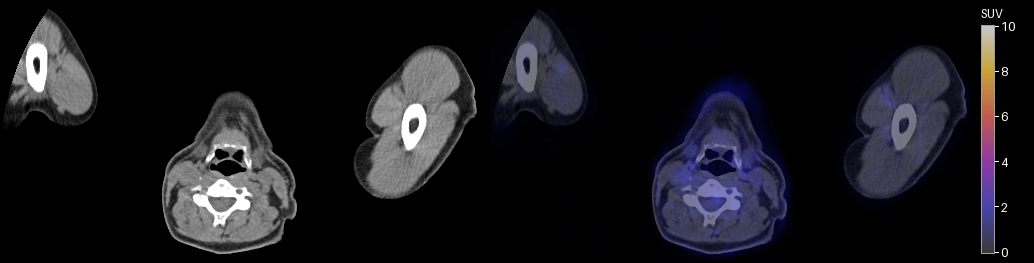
[18F]FDG PET/CT, transverse slice; CT on the left, PET fused with CT on the right.
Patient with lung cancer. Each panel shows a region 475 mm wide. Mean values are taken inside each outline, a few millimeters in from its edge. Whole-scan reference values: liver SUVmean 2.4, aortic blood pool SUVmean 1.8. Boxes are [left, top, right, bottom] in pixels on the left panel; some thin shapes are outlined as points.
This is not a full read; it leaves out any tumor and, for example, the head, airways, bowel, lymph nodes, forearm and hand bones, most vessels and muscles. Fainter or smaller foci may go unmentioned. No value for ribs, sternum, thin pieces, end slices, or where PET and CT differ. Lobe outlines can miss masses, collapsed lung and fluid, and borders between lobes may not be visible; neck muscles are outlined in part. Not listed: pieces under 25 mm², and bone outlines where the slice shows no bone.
Middle of the neck.
Anatomy and uptake:
Left humerus: [402, 103, 425, 149]; SUVmean 0.4
Right humerus: [26, 42, 46, 91]; SUVmean 0.4
Cervical vertebra: outline 218,180 230,183 238,196 243,193 241,188 251,195 243,196 248,202 247,209 234,209 223,224 214,225 214,214 205,205 195,202 194,196 205,197 218,213 230,210 237,201 236,196 208,193 209,186 and [192, 186, 200, 190]; SUVmean 1.2